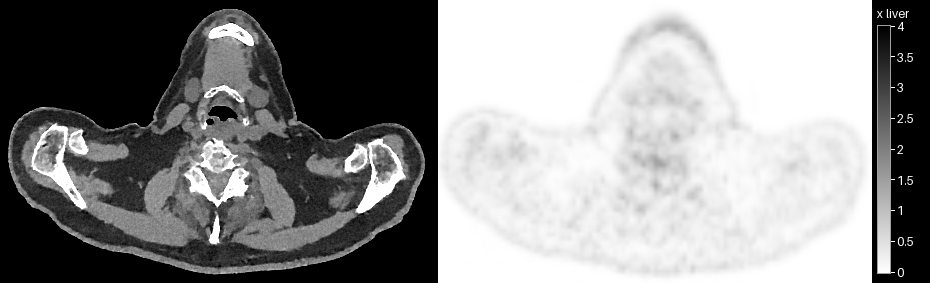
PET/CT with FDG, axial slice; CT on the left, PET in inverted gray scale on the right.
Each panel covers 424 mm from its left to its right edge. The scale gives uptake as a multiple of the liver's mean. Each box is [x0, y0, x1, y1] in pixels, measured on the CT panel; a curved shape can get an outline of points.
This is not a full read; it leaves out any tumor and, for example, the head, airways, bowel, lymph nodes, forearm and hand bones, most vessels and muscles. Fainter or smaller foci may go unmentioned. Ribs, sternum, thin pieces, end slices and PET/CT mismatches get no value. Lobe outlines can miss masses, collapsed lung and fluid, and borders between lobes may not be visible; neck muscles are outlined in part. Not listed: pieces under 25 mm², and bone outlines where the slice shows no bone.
Level of the lower cervical spine.
Structures:
- Left deep back muscles (part): [224, 201, 255, 235]; mean uptake 0.4 times the liver's
- Right deep back muscles (part): [176, 198, 209, 234]; mean uptake 0.4 times the liver's
- Left clavicle: [339, 145, 368, 170]; mean uptake 0.4 times the liver's
- Right clavicle: [68, 129, 93, 153]; mean uptake 0.5 times the liver's
- Left scapula: [354, 139, 405, 216]; mean uptake 0.2 times the liver's
- Right scapula: outline 54,123 67,128 66,145 56,159 64,166 89,208 86,213 49,174 34,167 34,148; mean uptake 0.3 times the liver's
- Vertebrae (parts of four levels): [203, 142, 225, 151] and [199, 149, 238, 173] and [183, 168, 213, 200] and [223, 169, 250, 200] and [209, 203, 219, 243]; mean uptake 0.8 times the liver's